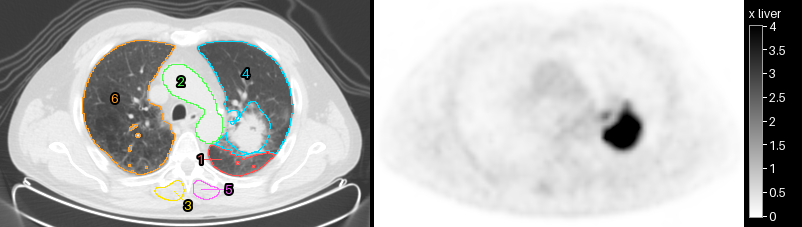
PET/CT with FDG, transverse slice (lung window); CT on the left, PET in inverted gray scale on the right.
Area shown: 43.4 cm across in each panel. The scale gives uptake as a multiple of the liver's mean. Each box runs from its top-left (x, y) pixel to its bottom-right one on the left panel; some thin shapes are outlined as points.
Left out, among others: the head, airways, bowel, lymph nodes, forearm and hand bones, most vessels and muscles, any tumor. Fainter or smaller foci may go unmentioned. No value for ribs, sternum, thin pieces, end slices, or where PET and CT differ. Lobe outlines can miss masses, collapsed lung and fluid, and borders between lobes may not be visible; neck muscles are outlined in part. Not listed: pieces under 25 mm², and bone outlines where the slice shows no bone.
The slice passes through the chest.
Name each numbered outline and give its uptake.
1: left lower lobe, mean uptake 0.4 times the liver's
2: aorta, mean uptake 0.8 times the liver's
3: right deep back muscles, mean uptake 0.7 times the liver's
4: left upper lobe, mean uptake 0.2 times the liver's
5: left deep back muscles, mean uptake 0.5 times the liver's
6: right upper lobe, mean uptake 0.3 times the liver's
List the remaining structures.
Left scapula: outline (317, 142) (322, 143) (325, 146) (324, 148) (309, 154) (304, 163) (293, 174) (283, 178) (276, 188) (272, 190) (272, 185) (276, 181) (293, 172) (304, 161) (310, 146)
Right scapula: outline (54, 142) (62, 143) (68, 151) (71, 160) (83, 171) (103, 182) (106, 190) (103, 190) (95, 178) (86, 175) (75, 167) (66, 153) (51, 149) (50, 145)
Sternum: (171, 31) to (200, 45)
Vertebrae (parts of two levels): (173, 132) to (199, 159) and (160, 164) to (183, 186) and (192, 164) to (216, 184) and (181, 176) to (194, 190); mean uptake 0.7 times the liver's
Right ribs: (91, 45) to (111, 65) and (74, 100) to (82, 131) and (89, 150) to (107, 170) and outline (171, 156) (174, 159) (173, 167) (163, 175) (163, 181) (139, 185) (127, 184) (132, 178) (160, 171) (169, 162)
Left ribs: (258, 42) to (279, 59) and (291, 80) to (301, 111) and (278, 137) to (294, 162) and outline (202, 156) (213, 169) (228, 177) (254, 178) (252, 181) (259, 184) (224, 185) (202, 166) (200, 161)
An area of increased uptake lies in the left lung field, in or next to the left upper lobe, covering (227, 101) to (269, 152); peak over 4 x liver, where the scale ends. Focal uptake in the chest, left of the midline, next to the left upper lobe, at (226, 111) to (237, 121): peak uptake 2.2 times the liver's mean.